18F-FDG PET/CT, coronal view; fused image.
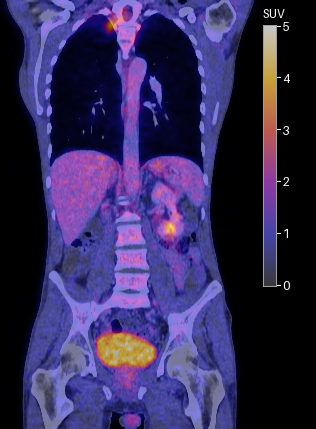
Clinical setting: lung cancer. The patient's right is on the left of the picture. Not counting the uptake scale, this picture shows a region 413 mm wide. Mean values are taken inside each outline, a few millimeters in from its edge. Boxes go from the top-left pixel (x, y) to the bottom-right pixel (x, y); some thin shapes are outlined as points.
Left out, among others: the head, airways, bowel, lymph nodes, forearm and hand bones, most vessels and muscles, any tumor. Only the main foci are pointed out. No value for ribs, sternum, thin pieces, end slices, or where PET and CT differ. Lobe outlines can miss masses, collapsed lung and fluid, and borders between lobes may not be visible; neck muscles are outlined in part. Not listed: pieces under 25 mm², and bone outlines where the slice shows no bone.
The plane lies in the middle of the trunk.
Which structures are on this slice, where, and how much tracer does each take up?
Outlined structures:
Left adrenal gland: (144, 172) to (150, 183)
Right adrenal gland: (107, 169) to (115, 186)
Urinary bladder: (99, 339) to (155, 368); peak SUV 4.9 in this picture
Left kidney: (151, 182) to (183, 235); SUVmean 2.2
Liver: (51, 150) to (112, 244); SUVmean 1.8
Left lower lobe: (139, 88) to (201, 168) and (140, 77) to (154, 102); SUVmean 0.3
Right lower lobe: (50, 69) to (122, 162); SUVmean 0.4
Left upper lobe: (135, 15) to (200, 96); SUVmean 0.3
Right upper lobe: (51, 15) to (117, 91); SUVmean 0.3
Pancreas: (177, 189) to (180, 196)
Spleen: (163, 155) to (203, 205); SUVmean 1.7
Stomach: (148, 157) to (166, 171); SUVmean 2.3
Aorta: (123, 58) to (145, 196); SUVmean 1.6
Pulmonary artery: (151, 81) to (161, 98)
Left gluteus medius: (205, 294) to (229, 362); SUVmean 0.9
Right gluteus medius: (29, 285) to (61, 370); SUVmean 0.8
Left gluteus minimus: (192, 309) to (209, 364); SUVmean 0.7
Right gluteus minimus: outline (65, 307) (70, 311) (70, 317) (72, 318) (70, 331) (59, 348) (56, 357) (45, 366) (41, 366) (41, 363) (45, 361) (56, 344); SUVmean 0.9
Left iliopsoas: outline (144, 225) (148, 225) (162, 261) (166, 266) (173, 295) (176, 298) (186, 292) (199, 294) (197, 301) (180, 312) (173, 312) (165, 308) (152, 287) (151, 266) (146, 256) (148, 242) (144, 235); SUVmean 0.9
Right iliopsoas: (67, 229) to (114, 301); SUVmean 0.9
Left ilium and acetabulum: outline (213, 279) (219, 283) (220, 291) (217, 291) (204, 302) (192, 317) (190, 338) (197, 353) (195, 355) (179, 353) (168, 361) (167, 359) (164, 362) (164, 372) (161, 376) (157, 376) (158, 365) (169, 338) (168, 315) (170, 313) (180, 313) (197, 302); SUVmean 1.0
Left inferior pubic (ischiopubic) ramus: (138, 386) to (145, 398)
Right ilium and acetabulum: outline (52, 270) (59, 275) (73, 300) (79, 303) (89, 302) (90, 307) (91, 302) (92, 316) (87, 326) (87, 342) (93, 358) (95, 376) (92, 376) (90, 372) (87, 374) (82, 372) (88, 362) (86, 359) (84, 361) (79, 353) (76, 351) (62, 351) (61, 349) (73, 325) (73, 311) (56, 283) (50, 278) (49, 274); SUVmean 1.0
Right inferior pubic (ischiopubic) ramus and ischium: (102, 386) to (110, 398)
Sacrum: (92, 290) to (148, 316); SUVmean 1.6
Left clavicle: (179, 7) to (192, 18); SUVmean 0.7
Right clavicle: (52, 0) to (73, 10); SUVmean 1.0
Left femur: (167, 352) to (223, 428); SUVmean 0.6
Right femur: (31, 348) to (84, 428); SUVmean 0.5
Left humerus: (205, 0) to (234, 33); SUVmean 0.5
Left scapula: (203, 21) to (221, 40) and (187, 11) to (194, 23) and (213, 103) to (217, 123); SUVmean 1.2
Right scapula: outline (61, 7) (69, 11) (67, 20) (51, 28) (45, 37) (42, 47) (36, 81) (37, 102) (42, 110) (37, 113) (34, 71) (41, 42) (40, 15) (47, 9) (59, 11) and (26, 0) to (33, 1); SUVmean 1.1
Vertebrae (parts of 8 levels): (113, 0) to (141, 8) and (112, 9) to (139, 25) and (116, 26) to (134, 40) and (118, 41) to (131, 57) and (120, 202) to (126, 203) and (116, 212) to (139, 220) and (116, 225) to (144, 244) and (115, 249) to (148, 269) and (114, 274) to (148, 291); SUVmean 1.8
Right ribs: (100, 7) to (109, 14) and (73, 21) to (83, 29) and (114, 24) to (115, 29) and (59, 41) to (65, 48) and (51, 56) to (56, 65) and (46, 75) to (51, 83) and (45, 90) to (49, 98) and (47, 107) to (51, 115) and (47, 124) to (50, 132) and (48, 142) to (51, 156) and (46, 176) to (49, 186) and (52, 210) to (54, 218)
Left ribs: (145, 9) to (155, 14) and (173, 19) to (183, 27) and (137, 24) to (139, 29) and (189, 36) to (195, 44) and (196, 51) to (200, 59) and (198, 67) to (203, 76) and (200, 84) to (204, 95) and (200, 103) to (204, 115) and (199, 122) to (203, 132) and (200, 142) to (203, 154) and (204, 174) to (207, 183) and (201, 208) to (204, 218)
There is a focus of increased uptake in the chest, right of the midline, next to the spine (peak SUV 4.1 in this picture), at (106, 19) to (117, 31). A focus of increased uptake lies in the lower neck or upper chest, near the midline, next to the spine, at (122, 17) to (124, 20); peak SUV 2.7 in this picture. At the edge of a vertebra, degenerative change or muscle can take up FDG; infection, inflammation or a tumor can look the same.